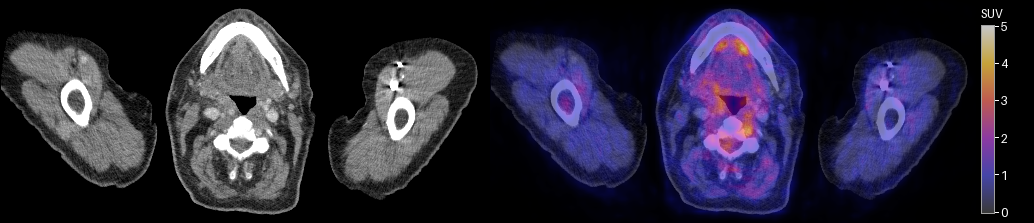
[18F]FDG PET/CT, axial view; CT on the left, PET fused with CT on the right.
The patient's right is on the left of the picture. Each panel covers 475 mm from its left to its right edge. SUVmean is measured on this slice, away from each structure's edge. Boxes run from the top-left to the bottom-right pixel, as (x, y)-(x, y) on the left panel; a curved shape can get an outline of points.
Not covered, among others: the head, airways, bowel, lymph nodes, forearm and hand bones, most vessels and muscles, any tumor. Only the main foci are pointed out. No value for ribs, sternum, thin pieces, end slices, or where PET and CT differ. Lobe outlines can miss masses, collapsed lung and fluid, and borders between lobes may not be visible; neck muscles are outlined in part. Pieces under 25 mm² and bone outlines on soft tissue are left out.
Level of the upper cervical spine.
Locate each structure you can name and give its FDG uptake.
The left humerus is at (387, 94)-(414, 139), SUVmean about 0.8. Right humerus (61, 78)-(91, 125): SUVmean about 1.2. Cervical vertebrae (parts of two levels): (234, 117)-(251, 128) and outline (231, 126) (239, 134) (227, 138) (228, 145) (235, 152) (242, 154) (252, 147) (255, 140) (244, 136) (252, 129) (255, 140) (262, 138) (267, 141) (267, 150) (255, 150) (240, 159) (227, 148) (217, 147) (215, 138) (227, 135) and (231, 171)-(234, 177).